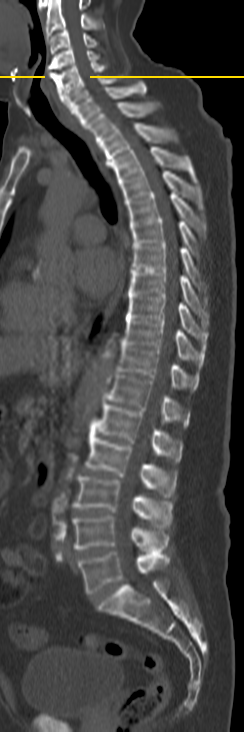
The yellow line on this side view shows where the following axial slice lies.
The line runs through the body of C5.
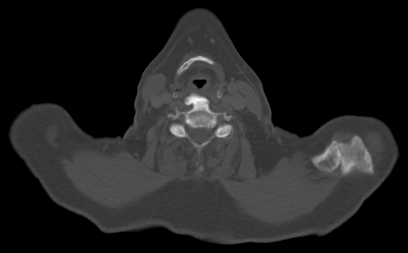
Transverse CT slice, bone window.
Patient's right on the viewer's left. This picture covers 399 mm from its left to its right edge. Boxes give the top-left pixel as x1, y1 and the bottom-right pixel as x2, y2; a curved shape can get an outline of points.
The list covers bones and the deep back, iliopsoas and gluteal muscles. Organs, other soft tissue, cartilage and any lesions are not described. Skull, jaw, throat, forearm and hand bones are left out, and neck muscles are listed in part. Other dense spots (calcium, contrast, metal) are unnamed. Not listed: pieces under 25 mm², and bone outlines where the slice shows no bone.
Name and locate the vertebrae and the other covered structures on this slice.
[{"structure": "C5 vertebra", "location": "x1=168 y1=94 x2=232 y2=127 and x1=170 y1=125 x2=187 y2=136 and x1=216 y1=125 x2=230 y2=136"}, {"structure": "part of C6", "location": "x1=194 y1=142 x2=207 y2=150"}, {"structure": "left clavicle", "location": "x1=311 y1=141 x2=340 y2=170"}, {"structure": "left scapula", "location": "x1=339 y1=137 x2=372 y2=176"}, {"structure": "left deep back muscles (part)", "location": "x1=208 y1=149 x2=230 y2=174"}, {"structure": "right deep back muscles (part)", "location": "x1=161 y1=152 x2=184 y2=173"}]